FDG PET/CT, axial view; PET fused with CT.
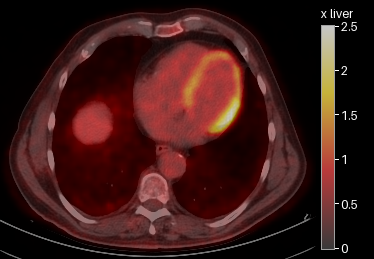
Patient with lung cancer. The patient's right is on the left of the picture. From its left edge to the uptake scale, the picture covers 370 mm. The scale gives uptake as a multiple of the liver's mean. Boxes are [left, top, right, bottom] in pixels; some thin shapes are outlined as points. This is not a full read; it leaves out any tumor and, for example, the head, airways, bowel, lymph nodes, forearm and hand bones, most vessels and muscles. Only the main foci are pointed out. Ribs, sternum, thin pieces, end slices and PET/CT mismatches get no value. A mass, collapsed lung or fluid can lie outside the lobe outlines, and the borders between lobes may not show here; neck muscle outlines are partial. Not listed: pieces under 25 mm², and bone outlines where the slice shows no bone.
Level of the lung bases and upper abdomen.
Structures:
- Liver: [73, 105, 111, 142]; here 0.8 times the whole liver's mean
- Left lower lobe: [173, 138, 267, 218]; mean uptake 0.3 times the liver's
- Right lower lobe: [53, 97, 154, 215]; mean uptake 0.4 times the liver's
- Right middle lobe: [58, 37, 149, 118]; mean uptake 0.2 times the liver's
- Left upper lobe: [219, 70, 267, 142]; mean uptake 0.2 times the liver's
- Myocardium: outline 212,52 226,53 235,62 241,81 241,96 231,121 215,134 208,136 202,131 216,124 231,104 234,79 229,64 223,58 210,60 204,66 185,110 179,101 197,63; mean uptake 1.5 times the liver's
- Left atrium: [165, 115, 201, 142]; mean uptake 0.6 times the liver's
- Right atrium: [133, 78, 178, 135]; mean uptake 0.7 times the liver's
- Left ventricle: [186, 59, 233, 130]; mean uptake 0.8 times the liver's
- Right ventricle: [151, 42, 211, 101]; mean uptake 0.7 times the liver's
- Aorta: [158, 151, 185, 177]; mean uptake 0.6 times the liver's
- Inferior vena cava: [145, 129, 165, 138]
- Left deep back muscles: [157, 220, 198, 235]; mean uptake 0.3 times the liver's
- Right deep back muscles: [107, 217, 147, 234]; mean uptake 0.3 times the liver's
- Sternum: [154, 22, 182, 36]
- Vertebrae (parts of two levels): [139, 174, 167, 202] and [136, 207, 169, 220] and [149, 226, 153, 233]; mean uptake 0.5 times the liver's
- Right ribs: [59, 72, 66, 89] and [48, 113, 53, 131] and [48, 151, 54, 171] and [60, 195, 95, 223]
- Left ribs: [258, 76, 265, 94] and [268, 123, 274, 141] and [261, 160, 268, 181] and [208, 203, 246, 226]